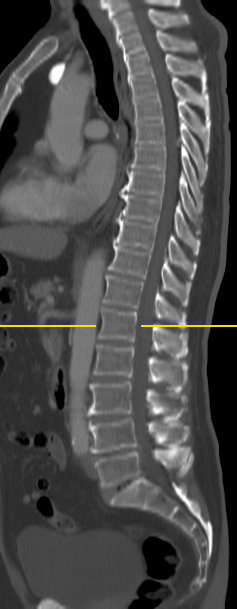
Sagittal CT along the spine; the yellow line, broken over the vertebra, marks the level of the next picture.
The line crosses the L1 vertebral body.
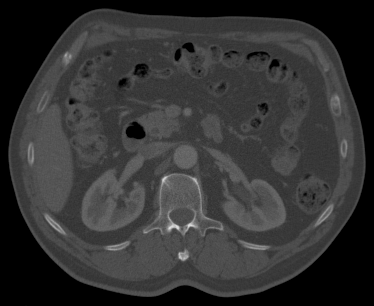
CT, axial slice, bone window.
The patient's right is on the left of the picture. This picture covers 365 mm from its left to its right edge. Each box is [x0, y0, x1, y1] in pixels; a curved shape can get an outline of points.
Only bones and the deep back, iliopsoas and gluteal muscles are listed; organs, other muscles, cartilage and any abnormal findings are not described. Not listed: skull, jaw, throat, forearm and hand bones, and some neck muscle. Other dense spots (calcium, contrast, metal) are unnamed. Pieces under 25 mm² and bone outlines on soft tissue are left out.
Structures:
Part of T12: [178, 251, 188, 260]
L1: [142, 174, 223, 236]
Left rib 9: [332, 108, 340, 114]
Left rib 10: [341, 138, 346, 156]
Left rib 11: [315, 203, 332, 225]
Left rib 12: [239, 240, 271, 250]
Right rib 9: [38, 90, 48, 111]
Right rib 10: [29, 141, 32, 163]
Right rib 11: [44, 214, 64, 234]
Right rib 12: [104, 241, 128, 250]
Left paraspinal muscles: [190, 234, 261, 276]
Right paraspinal muscles: [96, 235, 177, 276]